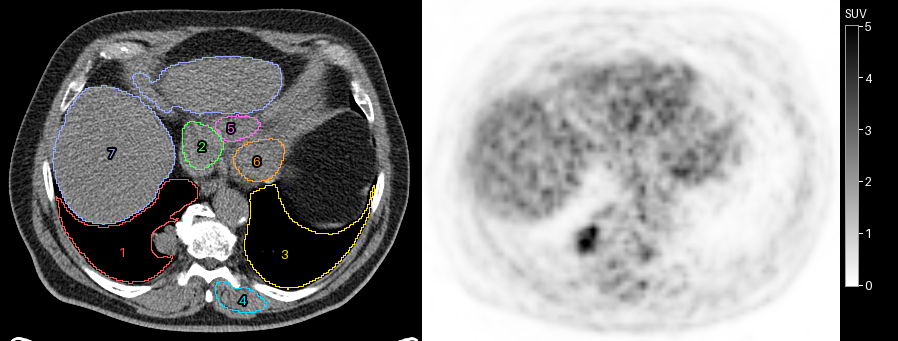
PET/CT with FDG, axial slice; CT on the left, PET in inverted gray scale on the right.
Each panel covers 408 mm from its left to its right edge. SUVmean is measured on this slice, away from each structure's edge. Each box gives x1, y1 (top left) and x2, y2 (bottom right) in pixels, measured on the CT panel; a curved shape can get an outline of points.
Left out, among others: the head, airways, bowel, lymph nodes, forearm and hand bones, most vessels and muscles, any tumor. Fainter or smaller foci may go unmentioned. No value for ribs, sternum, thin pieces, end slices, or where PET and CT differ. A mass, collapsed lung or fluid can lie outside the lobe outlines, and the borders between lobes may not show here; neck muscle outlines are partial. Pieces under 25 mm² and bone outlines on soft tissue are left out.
Lower chest and upper abdomen.
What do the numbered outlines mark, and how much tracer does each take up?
1: lower lobe of the right lung, mean SUV 0.5, well below the liver
2: right atrium, mean SUV 1.8, similar to the liver
3: lower lobe of the left lung, mean SUV 0.4, well below the liver
4: left paraspinal muscles, mean SUV 0.9
5: right ventricle
6: heart muscle, mean SUV 2.5, above the liver
7: liver, mean SUV 2.1
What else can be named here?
Upper lobe of the left lung: x1=352 y1=99 x2=358 y2=107
Aorta: x1=213 y1=188 x2=248 y2=226; mean SUV 1.6, below the liver
IVC: x1=179 y1=150 x2=212 y2=175
Right paraspinal muscles: x1=147 y1=279 x2=203 y2=310; mean SUV 1.0
Vertebrae (parts of three levels): x1=178 y1=216 x2=186 y2=232 and x1=179 y1=222 x2=235 y2=260 and x1=178 y1=265 x2=238 y2=286 and x1=205 y1=291 x2=211 y2=301; mean SUV 1.7
Right ribs: x1=61 y1=82 x2=83 y2=109 and x1=44 y1=159 x2=52 y2=198 and outline 82,267 89,268 101,278 124,287 149,287 140,294 129,297 116,294 90,277
Left ribs: x1=355 y1=94 x2=372 y2=120 and x1=373 y1=171 x2=383 y2=210 and x1=256 y1=285 x2=317 y2=300
There is a focus of increased uptake in the chest, right of the midline, next to the lower lobe of the right lung (peak above the display maximum of SUV 5), at x1=156 y1=226 x2=174 y2=252.